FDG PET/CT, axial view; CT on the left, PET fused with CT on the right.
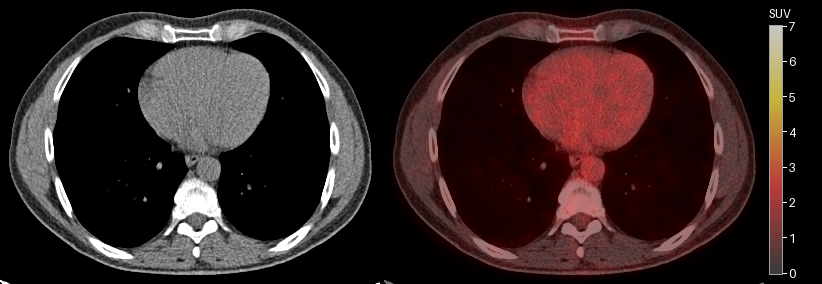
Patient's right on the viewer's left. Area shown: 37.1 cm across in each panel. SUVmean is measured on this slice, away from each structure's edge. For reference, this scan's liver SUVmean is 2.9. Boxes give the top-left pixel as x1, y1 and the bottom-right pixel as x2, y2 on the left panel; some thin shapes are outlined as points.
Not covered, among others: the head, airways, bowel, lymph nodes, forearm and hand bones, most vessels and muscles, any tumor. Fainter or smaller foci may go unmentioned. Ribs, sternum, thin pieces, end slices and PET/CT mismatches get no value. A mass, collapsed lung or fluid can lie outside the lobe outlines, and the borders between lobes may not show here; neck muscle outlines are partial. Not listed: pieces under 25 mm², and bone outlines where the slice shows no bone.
Chest.
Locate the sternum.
At x1=170 y1=29 x2=214 y2=41.
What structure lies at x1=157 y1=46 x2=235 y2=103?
Right ventricle, SUVmean 1.9, below the liver.
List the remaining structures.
Right middle lobe: x1=54 y1=38 x2=172 y2=168; SUVmean 0.4, well below the liver
Left ventricle: x1=197 y1=60 x2=262 y2=139; SUVmean 2.0, below the liver
Right ribs: x1=54 y1=61 x2=76 y2=100 and x1=45 y1=129 x2=53 y2=160 and x1=56 y1=180 x2=72 y2=217 and x1=165 y1=212 x2=178 y2=234 and x1=91 y1=240 x2=132 y2=257
Left lower lobe: x1=217 y1=129 x2=329 y2=239; SUVmean 0.5, well below the liver
Right lower lobe: x1=57 y1=132 x2=187 y2=247; SUVmean 0.6, well below the liver
Left upper lobe: x1=233 y1=34 x2=329 y2=143; SUVmean 0.4, well below the liver
Myocardium: outline 239,52 249,52 267,64 272,87 266,111 253,133 242,142 227,145 222,142 223,138 241,131 250,122 259,103 263,81 256,64 247,59 234,63 221,87 199,106 198,114 194,113 193,104 217,69; SUVmean 1.7, below the liver
Left ribs: x1=304 y1=55 x2=329 y2=97 and x1=330 y1=123 x2=338 y2=154 and x1=320 y1=171 x2=333 y2=208 and x1=215 y1=209 x2=222 y2=224 and outline 304,228 307,228 306,233 292,247 284,250 270,250 275,248 280,241 286,240
Aorta: x1=196 y1=157 x2=221 y2=180; SUVmean 2.1, below the liver
Left deep back muscles: x1=203 y1=235 x2=250 y2=260; SUVmean 0.7
Vertebrae (parts of three levels): x1=176 y1=184 x2=216 y2=217 and x1=205 y1=221 x2=215 y2=225 and x1=177 y1=225 x2=216 y2=242 and x1=194 y1=248 x2=198 y2=256
Right deep back muscles: x1=153 y1=237 x2=192 y2=260; SUVmean 0.8
Right atrium: x1=137 y1=78 x2=193 y2=139; SUVmean 1.9, below the liver
Left atrium: x1=185 y1=118 x2=221 y2=148; SUVmean 2.0, below the liver